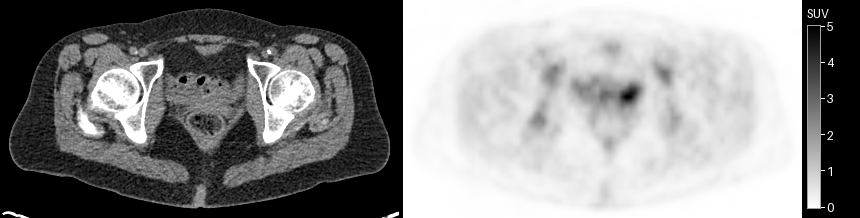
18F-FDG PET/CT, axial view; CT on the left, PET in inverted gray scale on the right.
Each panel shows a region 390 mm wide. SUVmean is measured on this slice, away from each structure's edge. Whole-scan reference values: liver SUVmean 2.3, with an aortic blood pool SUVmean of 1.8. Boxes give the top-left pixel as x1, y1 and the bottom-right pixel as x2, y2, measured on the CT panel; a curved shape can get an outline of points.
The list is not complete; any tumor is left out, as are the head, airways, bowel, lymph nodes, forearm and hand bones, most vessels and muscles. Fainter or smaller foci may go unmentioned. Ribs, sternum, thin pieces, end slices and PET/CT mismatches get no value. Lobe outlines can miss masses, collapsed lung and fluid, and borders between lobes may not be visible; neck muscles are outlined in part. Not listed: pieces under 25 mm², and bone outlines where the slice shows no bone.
Pelvis.
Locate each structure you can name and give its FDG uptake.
[{"structure": "urinary bladder", "location": "x1=222 y1=81 x2=242 y2=101"}, {"structure": "left femoral artery", "location": "x1=268 y1=46 x2=276 y2=55"}, {"structure": "right femoral artery", "location": "x1=129 y1=46 x2=138 y2=53"}, {"structure": "left femoral vein", "location": "x1=262 y1=51 x2=268 y2=58"}, {"structure": "right femoral vein", "location": "x1=139 y1=48 x2=147 y2=56"}, {"structure": "left gluteus maximus", "location": "outline 339,125 347,126 347,138 335,153 273,175 238,185 229,184 228,174 235,166", "uptake": "SUVmean 0.6"}, {"structure": "right gluteus maximus", "location": "outline 63,128 82,139 122,146 142,156 178,166 184,178 166,181 69,152 60,142", "uptake": "SUVmean 0.6"}, {"structure": "right gluteus medius", "location": "x1=58 y1=93 x2=77 y2=125", "uptake": "SUVmean 0.9"}, {"structure": "left iliopsoas", "location": "x1=279 y1=45 x2=308 y2=65", "uptake": "SUVmean 0.8"}, {"structure": "right iliopsoas", "location": "x1=98 y1=45 x2=127 y2=62", "uptake": "SUVmean 0.7"}, {"structure": "left acetabulum, superior pubic ramus and ischium", "location": "outline 248,59 278,66 278,75 268,79 265,96 293,116 281,136 271,142 263,139 265,108 259,82 249,72", "uptake": "SUVmean 1.5"}, {"structure": "right acetabulum, superior pubic ramus and ischium", "location": "x1=115 y1=59 x2=162 y2=142", "uptake": "SUVmean 1.7"}, {"structure": "left femur", "location": "x1=269 y1=69 x2=316 y2=113", "uptake": "SUVmean 0.7"}, {"structure": "right femur", "location": "x1=89 y1=68 x2=139 y2=113 and x1=79 y1=111 x2=99 y2=135", "uptake": "SUVmean 0.7"}]